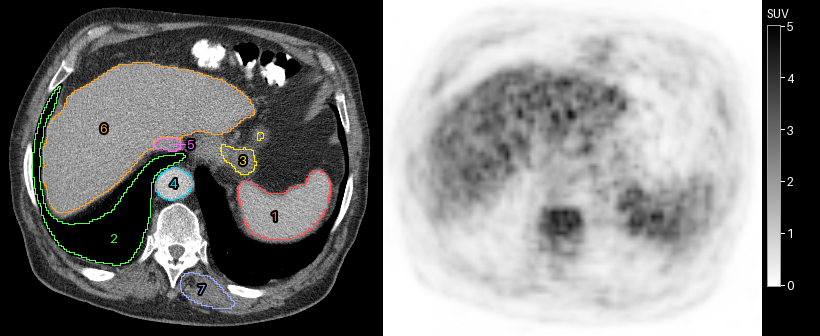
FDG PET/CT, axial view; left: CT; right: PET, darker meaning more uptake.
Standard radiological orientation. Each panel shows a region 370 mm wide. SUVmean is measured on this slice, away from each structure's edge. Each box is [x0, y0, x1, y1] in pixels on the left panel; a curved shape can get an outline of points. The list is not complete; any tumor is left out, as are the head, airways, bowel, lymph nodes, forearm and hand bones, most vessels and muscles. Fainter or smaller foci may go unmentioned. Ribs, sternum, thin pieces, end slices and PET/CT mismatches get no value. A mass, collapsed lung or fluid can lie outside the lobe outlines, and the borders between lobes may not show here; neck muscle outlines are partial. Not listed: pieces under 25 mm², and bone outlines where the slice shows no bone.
Level of the lung bases and upper abdomen.
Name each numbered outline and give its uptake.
1: spleen, SUVmean 2.5
2: right lower lobe, SUVmean 0.6
3: stomach
4: aorta, SUVmean 1.5
5: inferior vena cava, SUVmean 2.0
6: liver, SUVmean 2.6
7: left deep back muscles, SUVmean 0.9
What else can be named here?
Left lower lobe: outline 338,116 347,149 347,180 336,217 319,251 307,265 291,274 259,285 235,282 221,271 212,252 208,224 198,200 195,172 203,167 210,173 223,190 234,225 244,236 264,244 299,243 324,226 337,205 346,172 345,149 338,135; SUVmean 0.9
Right deep back muscles: [112, 266, 165, 295]; SUVmean 0.9
Vertebrae (parts of two levels): [154, 203, 200, 260] and outline 157,260 167,260 169,264 174,266 186,261 194,261 194,265 184,268 172,286 168,272; SUVmean 3.2
Right ribs: [49, 61, 71, 91] and [24, 146, 36, 205] and [141, 237, 153, 259] and [81, 268, 113, 280]
Left ribs: [337, 96, 348, 131] and [332, 178, 351, 231] and [201, 248, 206, 262] and [228, 285, 262, 296]